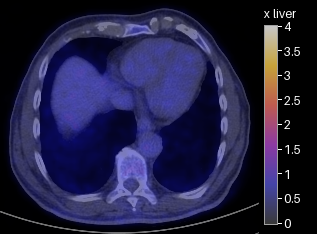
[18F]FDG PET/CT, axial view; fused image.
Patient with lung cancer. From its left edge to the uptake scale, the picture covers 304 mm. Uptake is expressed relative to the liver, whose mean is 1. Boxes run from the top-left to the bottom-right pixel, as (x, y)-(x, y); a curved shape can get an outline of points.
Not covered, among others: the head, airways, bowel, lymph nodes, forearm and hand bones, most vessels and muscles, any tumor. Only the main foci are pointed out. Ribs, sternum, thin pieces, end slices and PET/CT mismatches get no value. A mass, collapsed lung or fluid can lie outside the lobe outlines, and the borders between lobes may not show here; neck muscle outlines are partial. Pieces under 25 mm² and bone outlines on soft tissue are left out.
Level of the lung bases and upper abdomen.
[{"structure": "liver", "location": "(57, 60)-(99, 114)", "uptake": "mean uptake on this slice 0.8 times the whole liver's mean"}, {"structure": "lower lobe of the left lung", "location": "(153, 120)-(219, 191)", "uptake": "about 0.4 x liver"}, {"structure": "lower lobe of the right lung", "location": "(39, 95)-(135, 194)", "uptake": "about 0.4 x liver"}, {"structure": "middle lobe of the right lung", "location": "outline (84, 38) (104, 38) (119, 44) (106, 52) (103, 71) (81, 55) (68, 55) (54, 72) (49, 94) (42, 96) (47, 70) (56, 52) (69, 42)", "uptake": "about 0.2 x liver"}, {"structure": "upper lobe of the left lung", "location": "(179, 64)-(219, 138)", "uptake": "about 0.3 x liver"}, {"structure": "heart muscle", "location": "outline (184, 47) (190, 47) (200, 54) (204, 64) (203, 74) (190, 103) (180, 113) (164, 116) (155, 107) (170, 108) (184, 98) (198, 72) (197, 56) (191, 52) (179, 56) (153, 87) (150, 101) (145, 95) (144, 84) (169, 56)", "uptake": "about 0.5 x liver"}, {"structure": "right atrium", "location": "(111, 69)-(131, 90)"}, {"structure": "left ventricle", "location": "(151, 53)-(198, 108)", "uptake": "about 0.7 x liver"}, {"structure": "right ventricle", "location": "(121, 38)-(184, 84)", "uptake": "about 0.6 x liver"}, {"structure": "aorta", "location": "(138, 132)-(163, 158)", "uptake": "about 0.8 x liver"}, {"structure": "IVC", "location": "(111, 91)-(132, 109)"}, {"structure": "left paraspinal muscles", "location": "(138, 200)-(176, 214)", "uptake": "about 0.4 x liver"}, {"structure": "right paraspinal muscles", "location": "(90, 200)-(128, 213)", "uptake": "about 0.4 x liver"}, {"structure": "sternum", "location": "(122, 24)-(154, 36)"}, {"structure": "vertebrae (parts of two levels)", "location": "(106, 150)-(156, 203) and (128, 198)-(136, 206)", "uptake": "about 0.8 x liver"}, {"structure": "right ribs", "location": "(39, 59)-(46, 78) and (34, 91)-(40, 109) and (34, 120)-(38, 138) and (35, 154)-(46, 179) and (74, 194)-(101, 200)"}, {"structure": "left ribs", "location": "(187, 29)-(210, 54) and (216, 68)-(222, 86) and (219, 96)-(225, 110) and (221, 118)-(226, 133) and (217, 143)-(224, 165) and (174, 187)-(205, 198)"}]